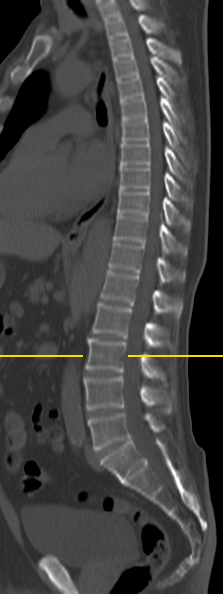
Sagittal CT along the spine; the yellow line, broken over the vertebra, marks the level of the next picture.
The line runs through the body of L3.
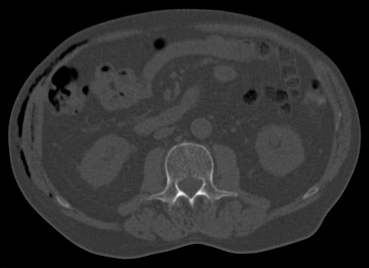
Axial CT, bone window.
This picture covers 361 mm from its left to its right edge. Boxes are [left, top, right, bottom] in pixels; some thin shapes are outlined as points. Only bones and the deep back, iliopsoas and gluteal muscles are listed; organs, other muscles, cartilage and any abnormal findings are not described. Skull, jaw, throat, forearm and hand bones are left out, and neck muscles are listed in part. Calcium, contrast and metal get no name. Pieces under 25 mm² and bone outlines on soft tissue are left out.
L3 vertebra: [147, 143, 237, 205]. Left 12th rib at [304, 186, 317, 198]. Right 12th rib: [56, 196, 69, 207]. The left deep back muscles are at [201, 199, 260, 236]. Right deep back muscles at [129, 203, 189, 239]. Left psoas at [213, 145, 238, 187]. The right psoas is at [144, 149, 161, 190].